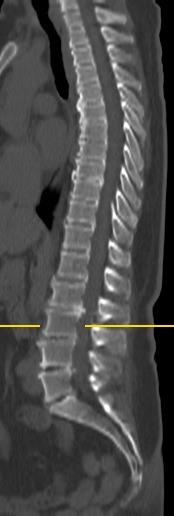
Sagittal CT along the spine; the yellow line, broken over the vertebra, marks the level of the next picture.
Level: L3.
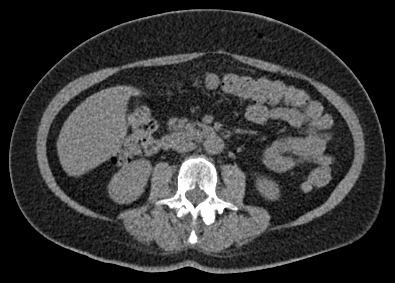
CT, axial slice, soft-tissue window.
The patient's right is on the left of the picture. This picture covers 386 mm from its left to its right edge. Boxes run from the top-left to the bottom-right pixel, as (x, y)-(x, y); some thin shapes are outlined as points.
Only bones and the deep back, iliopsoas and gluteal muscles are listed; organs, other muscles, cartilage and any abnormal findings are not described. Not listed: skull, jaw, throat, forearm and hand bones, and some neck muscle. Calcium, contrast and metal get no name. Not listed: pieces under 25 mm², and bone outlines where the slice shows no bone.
| Structure | Location |
|---|---|
| part of L2 | (202, 209)-(212, 224) and (190, 232)-(195, 242) and (178, 208)-(186, 214) |
| L3 vertebra | outline (191, 158) (203, 158) (213, 166) (217, 177) (213, 193) (235, 208) (214, 210) (211, 219) (211, 212) (206, 207) (199, 208) (194, 216) (184, 204) (170, 207) (159, 202) (178, 193) (179, 171) |
| left deep back muscles | (201, 212)-(258, 251) |
| right deep back muscles | (130, 208)-(187, 248) |
| left psoas | (222, 165)-(244, 201) |
| right psoas | (150, 163)-(172, 197) |